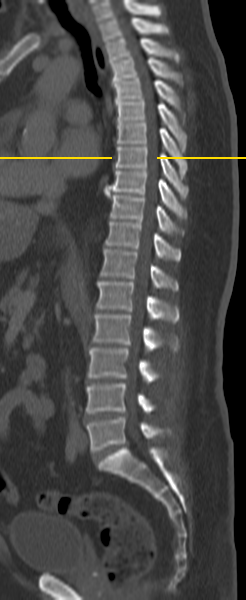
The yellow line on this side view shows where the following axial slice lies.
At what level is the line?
The slice is at T8.
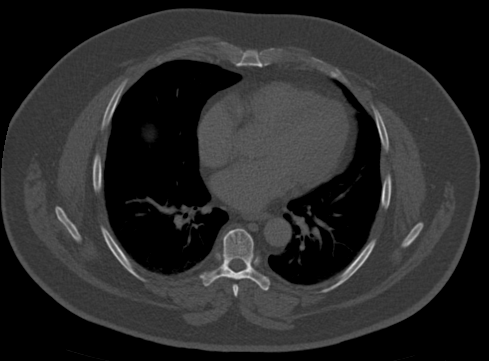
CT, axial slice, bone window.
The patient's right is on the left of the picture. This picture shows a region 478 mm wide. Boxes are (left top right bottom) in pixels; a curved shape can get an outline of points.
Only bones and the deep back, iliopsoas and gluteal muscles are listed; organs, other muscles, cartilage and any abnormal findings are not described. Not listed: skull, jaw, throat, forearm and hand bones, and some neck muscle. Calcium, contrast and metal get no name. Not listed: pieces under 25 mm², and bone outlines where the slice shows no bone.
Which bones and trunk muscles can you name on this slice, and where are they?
Part of T7 at (232 285 237 294). T8: outline 234,229 243,229 253,240 250,265 268,280 267,290 253,279 231,276 218,276 210,284 203,284 204,272 213,271 223,264 224,235. The left rib 5 is at (329 68 347 82). The left rib 6 is at (374 109 388 151). Left rib 7 at (381 175 390 210). Left rib 8: outline 374,240 373,247 364,262 345,281 330,290 320,291 334,285 338,277 and (254 257 258 265). Right rib 6: (101 81 125 130). The right rib 7 is at (94 155 100 193). The right rib 8 is at outline 101,228 108,232 133,270 145,281 137,278 118,261 114,252 107,245 and (216 253 220 261). Sternum: (236 51 263 66). Left scapula: (402 223 422 246). Right scapula at (56 207 80 241). The left paraspinal muscles are at (240 282 288 313). Right paraspinal muscles: (177 280 230 308).